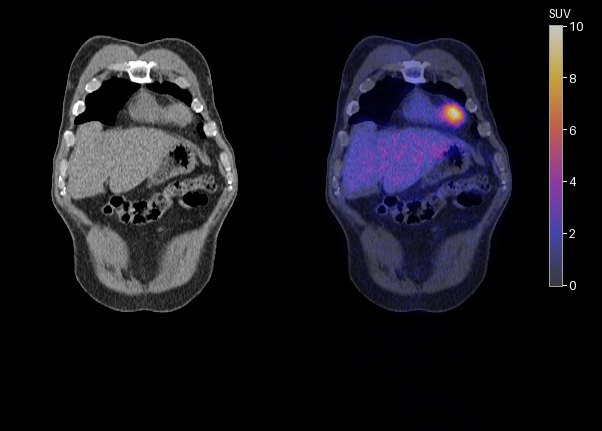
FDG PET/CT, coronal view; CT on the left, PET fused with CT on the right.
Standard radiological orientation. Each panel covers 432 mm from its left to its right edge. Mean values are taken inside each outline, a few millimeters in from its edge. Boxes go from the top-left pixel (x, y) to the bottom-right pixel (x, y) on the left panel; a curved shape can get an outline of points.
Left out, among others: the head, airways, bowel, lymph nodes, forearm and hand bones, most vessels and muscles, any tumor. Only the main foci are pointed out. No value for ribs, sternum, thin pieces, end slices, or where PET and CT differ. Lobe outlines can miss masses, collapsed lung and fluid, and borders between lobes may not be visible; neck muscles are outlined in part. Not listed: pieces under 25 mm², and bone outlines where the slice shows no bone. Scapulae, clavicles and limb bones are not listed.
The plane lies in the front part of the trunk.
Liver, (68, 122) to (178, 198), SUVmean 2.4. Right middle lobe, (75, 84) to (138, 125), SUVmean 0.4, well below the liver. The left upper lobe is at (149, 82) to (189, 104) and (197, 124) to (201, 132). Right upper lobe: (98, 79) to (135, 91). The stomach is at (148, 141) to (195, 183), SUVmean 1.3, below the liver. Myocardium (176, 105) to (189, 121): peak above SUV 10, the top of the scale. Right ventricle (130, 94) to (180, 125): SUVmean 2.1, similar to the liver. The sternum is at (127, 60) to (149, 83). Right rib: (73, 105) to (76, 115).